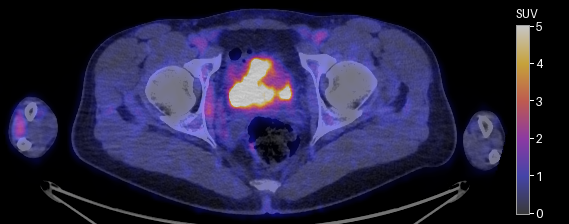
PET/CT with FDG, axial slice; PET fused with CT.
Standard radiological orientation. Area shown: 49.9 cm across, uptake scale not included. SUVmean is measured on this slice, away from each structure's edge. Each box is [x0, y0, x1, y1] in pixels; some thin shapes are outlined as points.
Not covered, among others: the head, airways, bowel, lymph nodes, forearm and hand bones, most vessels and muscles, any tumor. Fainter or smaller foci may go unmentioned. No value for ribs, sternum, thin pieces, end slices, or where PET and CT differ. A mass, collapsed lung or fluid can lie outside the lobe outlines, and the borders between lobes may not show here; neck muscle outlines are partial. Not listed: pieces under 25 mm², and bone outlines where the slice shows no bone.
Pelvis.
[{"structure": "bladder", "location": "[232, 64, 280, 97]", "uptake": "peak above the display maximum of SUV 5"}, {"structure": "left femoral artery", "location": "[318, 29, 327, 39]"}, {"structure": "right femoral artery", "location": "[188, 34, 197, 42]"}, {"structure": "left femoral vein", "location": "[311, 32, 320, 44]"}, {"structure": "right femoral vein", "location": "[196, 37, 206, 48]"}, {"structure": "left gluteus maximus", "location": "[285, 114, 425, 197]", "uptake": "mean SUV 0.6"}, {"structure": "right gluteus maximus", "location": "[100, 124, 244, 197]", "uptake": "mean SUV 0.6"}, {"structure": "left gluteus medius", "location": "[388, 70, 421, 119]"}, {"structure": "right gluteus medius", "location": "[94, 72, 131, 129]", "uptake": "mean SUV 0.8"}, {"structure": "left gluteus minimus", "location": "[377, 56, 397, 107]", "uptake": "mean SUV 0.8"}, {"structure": "right gluteus minimus", "location": "[124, 91, 149, 120]"}, {"structure": "left iliopsoas muscle", "location": "[323, 25, 368, 56]", "uptake": "mean SUV 0.7"}, {"structure": "right iliopsoas muscle", "location": "[150, 31, 190, 58]", "uptake": "mean SUV 0.6"}, {"structure": "left pelvic bone around the acetabulum", "location": "outline 299,53 332,57 335,60 333,67 320,77 322,87 333,103 357,108 361,112 351,122 324,133 313,143 318,126 318,99 313,79 301,64", "uptake": "mean SUV 0.8"}, {"structure": "right pelvic bone around the acetabulum", "location": "outline 219,55 219,65 209,77 204,97 208,142 176,130 161,117 184,110 199,86 197,79 190,78 182,69 183,65", "uptake": "mean SUV 0.9"}, {"structure": "coccyx or lowest sacrum", "location": "[254, 180, 278, 191]"}, {"structure": "left femur", "location": "[325, 60, 376, 110]", "uptake": "mean SUV 0.3"}, {"structure": "right femur", "location": "[145, 66, 195, 116]", "uptake": "mean SUV 0.3"}]
Further areas of uptake in the abdomen or pelvis: [277, 85, 290, 98]; peak above the display maximum of SUV 5.